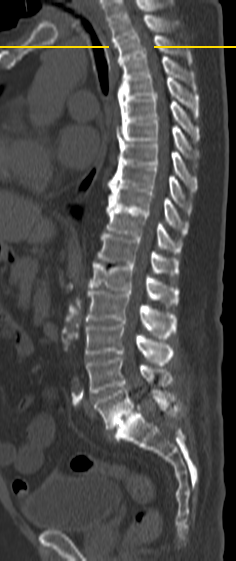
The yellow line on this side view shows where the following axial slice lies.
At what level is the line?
The slice is at T3.
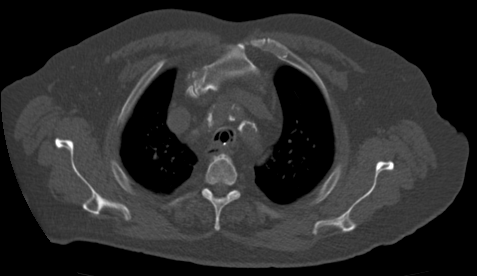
Axial CT, bone window.
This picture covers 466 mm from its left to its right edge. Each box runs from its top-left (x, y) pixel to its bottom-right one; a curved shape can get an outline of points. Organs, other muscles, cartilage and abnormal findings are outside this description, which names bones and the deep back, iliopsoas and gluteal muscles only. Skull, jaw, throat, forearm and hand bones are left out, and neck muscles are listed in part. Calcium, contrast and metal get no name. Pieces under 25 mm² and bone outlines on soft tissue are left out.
Structures:
T3 vertebra: (206, 154) to (236, 185) and outline (203, 189) (206, 192) (210, 191) (217, 199) (225, 197) (229, 192) (232, 194) (235, 191) (239, 192) (239, 198) (228, 202) (220, 209) (217, 217) (219, 225) (217, 230) (214, 205) (210, 199) (203, 196) (201, 193)
Left 2nd rib: outline (287, 50) (313, 69) (327, 91) (328, 102) (323, 89) (310, 74) (285, 61)
Left 3rd rib: outline (338, 166) (339, 174) (331, 190) (320, 201) (311, 204) (317, 198) (326, 180)
Right 2nd rib: outline (161, 62) (162, 65) (137, 95) (123, 121) (118, 122) (121, 109) (135, 86) (149, 69)
Right 3rd rib: (112, 162) to (134, 193)
Right 4th rib: (170, 194) to (189, 205)
Sternum: (201, 44) to (257, 92)
Left scapula: outline (378, 161) (391, 161) (393, 168) (380, 172) (372, 191) (352, 208) (350, 218) (355, 226) (344, 231) (335, 225) (322, 225) (315, 233) (313, 228) (317, 221) (337, 217) (369, 190)
Right scapula: outline (57, 138) (73, 143) (73, 161) (78, 172) (101, 196) (125, 205) (130, 214) (128, 218) (110, 207) (103, 207) (96, 214) (83, 207) (91, 195) (90, 189) (74, 171) (70, 153) (56, 146)
Left deep back muscles: (224, 203) to (262, 228)
Right deep back muscles: (175, 200) to (213, 228)